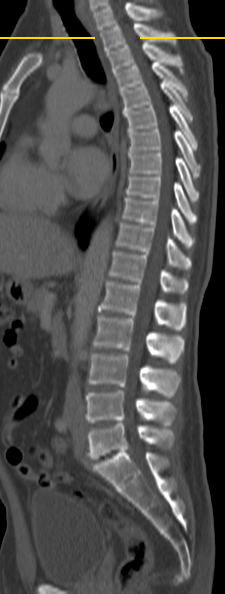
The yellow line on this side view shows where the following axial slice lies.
The line crosses the T2 vertebral body.
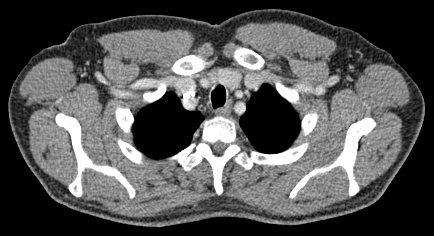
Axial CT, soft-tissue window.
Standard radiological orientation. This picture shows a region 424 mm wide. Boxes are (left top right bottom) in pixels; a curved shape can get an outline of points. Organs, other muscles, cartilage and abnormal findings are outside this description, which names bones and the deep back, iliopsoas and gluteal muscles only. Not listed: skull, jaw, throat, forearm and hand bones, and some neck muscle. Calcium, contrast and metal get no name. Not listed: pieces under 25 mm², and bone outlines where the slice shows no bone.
| Structure | Location |
|---|---|
| T2 | (203 117 235 142) and outline 236,148 239,150 222,166 219,177 222,190 221,193 217,193 214,187 213,166 200,151 221,157 225,152 |
| part of T3 | (183 145 210 168) and (236 154 252 168) and (227 146 236 150) |
| left rib 1 | (277 86 298 102) |
| left rib 2 | (302 114 315 134) |
| left rib 3 | (250 145 306 164) |
| right rib 1 | (143 88 164 102) |
| right rib 2 | (117 109 133 131) |
| right rib 3 | (119 142 141 162) and (170 144 196 162) |
| left clavicle | (235 48 264 68) |
| right clavicle | (170 55 204 74) |
| left scapula | outline 366,118 371,119 374,126 357,143 353,167 357,191 349,193 346,172 341,167 334,167 312,176 291,196 306,175 334,161 343,148 349,127 |
| right scapula | outline 58,114 76,119 87,155 96,161 97,166 116,169 132,188 131,196 117,179 95,169 86,169 82,173 79,196 70,190 69,186 77,175 77,161 70,134 56,122 |
| left paraspinal muscles | (225 163 256 191) |
| right paraspinal muscles | (176 162 212 190) |